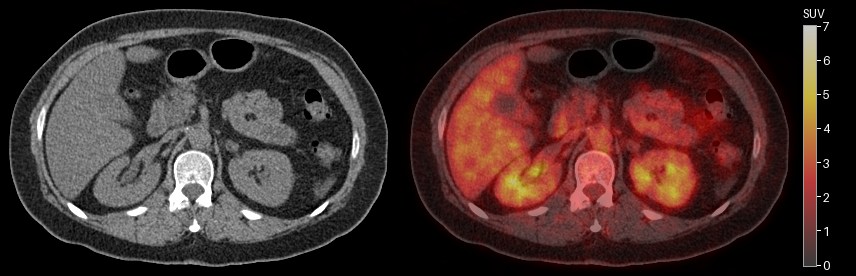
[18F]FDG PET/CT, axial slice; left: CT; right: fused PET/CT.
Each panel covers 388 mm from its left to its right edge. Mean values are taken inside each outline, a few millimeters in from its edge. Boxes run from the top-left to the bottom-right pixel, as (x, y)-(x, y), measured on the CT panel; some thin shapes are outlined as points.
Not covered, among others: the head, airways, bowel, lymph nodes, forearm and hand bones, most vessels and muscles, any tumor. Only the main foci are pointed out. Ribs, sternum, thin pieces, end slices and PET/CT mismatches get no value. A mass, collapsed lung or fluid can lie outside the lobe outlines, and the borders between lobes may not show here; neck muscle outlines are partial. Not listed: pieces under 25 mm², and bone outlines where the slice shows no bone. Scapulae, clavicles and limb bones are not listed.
Abdominal level.
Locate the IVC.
At (162, 130)-(175, 140).
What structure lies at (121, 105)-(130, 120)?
Gallbladder.
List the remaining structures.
Right paraspinal muscles: (111, 207)-(187, 243); mean SUV 0.9
Right kidney: (93, 154)-(160, 206); mean SUV 3.7, above the liver
Portal or splenic vein: (188, 96)-(193, 103)
Right psoas muscle: (165, 176)-(170, 187)
Vertebrae (parts of two levels): (168, 150)-(212, 209) and (199, 201)-(206, 206) and (179, 202)-(187, 207) and (190, 221)-(198, 230); mean SUV 2.4
Left kidney: (228, 150)-(294, 206); mean SUV 3.6, above the liver
Liver: (45, 45)-(160, 198); mean SUV 2.8
Stomach with its contents: (165, 37)-(258, 83); mean SUV 0.1, well below the liver
Right ribs: (37, 107)-(44, 137) and (68, 202)-(86, 217) and (127, 208)-(144, 215)
Pancreas: (164, 82)-(195, 124); mean SUV 1.6, below the liver
Left ribs: (353, 133)-(358, 157) and (311, 201)-(327, 215) and (244, 210)-(260, 218)
Spleen: (316, 178)-(334, 197)
Left paraspinal muscles: (201, 204)-(273, 240); mean SUV 0.8
Aorta: (188, 128)-(210, 147); mean SUV 2.9, similar to the liver
Increased uptake in or close to the left kidney lies at (239, 173)-(248, 180), (267, 164)-(274, 174) and (268, 186)-(276, 197); brightest of these: SUV up to 5.3 here. Increased uptake in or close to the right kidney lies at (104, 175)-(129, 198) and (130, 167)-(138, 175); highest among them: SUV up to 5.8 here.